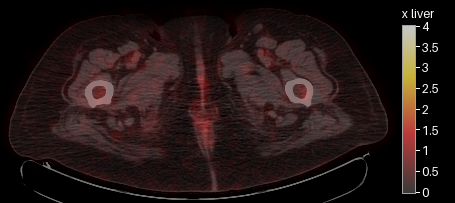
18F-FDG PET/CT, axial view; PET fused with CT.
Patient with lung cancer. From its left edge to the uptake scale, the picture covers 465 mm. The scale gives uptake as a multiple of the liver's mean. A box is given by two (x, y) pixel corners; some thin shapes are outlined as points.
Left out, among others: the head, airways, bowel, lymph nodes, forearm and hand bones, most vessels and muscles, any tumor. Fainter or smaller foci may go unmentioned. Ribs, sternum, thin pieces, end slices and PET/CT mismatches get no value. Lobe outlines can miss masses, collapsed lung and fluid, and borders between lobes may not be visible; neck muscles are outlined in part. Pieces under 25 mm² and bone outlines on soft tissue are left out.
Level of the upper thighs, below the pelvic bones.
| Structure | Location | Uptake |
|---|---|---|
| left gluteus maximus | (263, 113)-(343, 153) | mean uptake 0.2 times the liver's |
| right gluteus maximus | outline (74, 116) (91, 120) (119, 142) (148, 147) (157, 153) (151, 157) (130, 160) (71, 138) (63, 129) (64, 124) | mean uptake 0.2 times the liver's |
| left femur | (285, 78)-(313, 105) | mean uptake 0.5 times the liver's |
| right femur | (85, 80)-(113, 106) | mean uptake 0.5 times the liver's |